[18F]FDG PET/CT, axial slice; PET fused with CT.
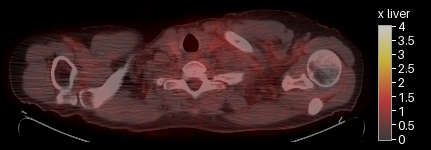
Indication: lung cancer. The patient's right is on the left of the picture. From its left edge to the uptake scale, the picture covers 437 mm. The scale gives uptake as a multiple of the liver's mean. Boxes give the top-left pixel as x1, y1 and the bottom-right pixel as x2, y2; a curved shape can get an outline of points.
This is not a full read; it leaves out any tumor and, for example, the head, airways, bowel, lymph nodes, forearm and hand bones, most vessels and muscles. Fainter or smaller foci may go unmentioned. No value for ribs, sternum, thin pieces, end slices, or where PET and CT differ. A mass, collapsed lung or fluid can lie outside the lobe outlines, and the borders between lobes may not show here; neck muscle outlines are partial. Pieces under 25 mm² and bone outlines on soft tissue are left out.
Level of the thoracic inlet.
[{"structure": "left thyroid lobe", "location": "x1=201 y1=41 x2=206 y2=51"}, {"structure": "right thyroid lobe", "location": "x1=170 y1=41 x2=181 y2=57"}, {"structure": "left deep back muscles", "location": "x1=200 y1=91 x2=223 y2=112", "uptake": "mean uptake 0.5 times the liver's"}, {"structure": "right deep back muscles", "location": "x1=165 y1=91 x2=189 y2=110", "uptake": "mean uptake 0.4 times the liver's"}, {"structure": "left clavicle", "location": "x1=226 y1=32 x2=252 y2=51"}, {"structure": "right clavicle", "location": "x1=80 y1=73 x2=119 y2=106", "uptake": "mean uptake 0.5 times the liver's"}, {"structure": "left humerus", "location": "x1=306 y1=50 x2=340 y2=87", "uptake": "mean uptake 0.3 times the liver's"}, {"structure": "right humerus", "location": "x1=51 y1=56 x2=76 y2=92", "uptake": "mean uptake 0.3 times the liver's"}, {"structure": "left scapula", "location": "x1=283 y1=74 x2=314 y2=90 and x1=309 y1=98 x2=322 y2=113", "uptake": "mean uptake 0.5 times the liver's"}, {"structure": "right scapula", "location": "x1=57 y1=89 x2=76 y2=104"}, {"structure": "vertebrae (parts of two levels)", "location": "x1=182 y1=61 x2=205 y2=76 and outline 201,75 210,81 221,82 224,87 206,89 195,96 182,87 164,88 167,80 183,80 189,90 195,92 203,83 199,77"}, {"structure": "right rib", "location": "x1=155 y1=77 x2=167 y2=84"}, {"structure": "left rib", "location": "x1=213 y1=73 x2=241 y2=84"}]